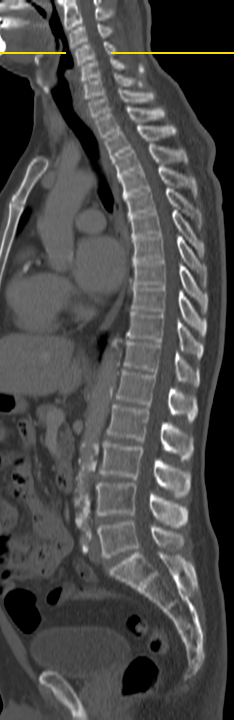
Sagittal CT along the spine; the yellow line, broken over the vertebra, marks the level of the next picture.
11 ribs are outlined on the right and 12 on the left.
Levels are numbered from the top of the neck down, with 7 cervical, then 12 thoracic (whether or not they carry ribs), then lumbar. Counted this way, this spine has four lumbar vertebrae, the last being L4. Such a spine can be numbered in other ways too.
The line runs through the body of C4.
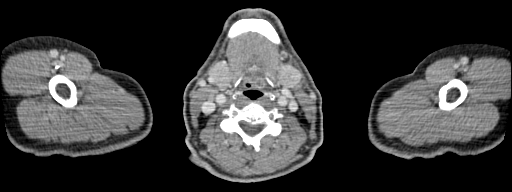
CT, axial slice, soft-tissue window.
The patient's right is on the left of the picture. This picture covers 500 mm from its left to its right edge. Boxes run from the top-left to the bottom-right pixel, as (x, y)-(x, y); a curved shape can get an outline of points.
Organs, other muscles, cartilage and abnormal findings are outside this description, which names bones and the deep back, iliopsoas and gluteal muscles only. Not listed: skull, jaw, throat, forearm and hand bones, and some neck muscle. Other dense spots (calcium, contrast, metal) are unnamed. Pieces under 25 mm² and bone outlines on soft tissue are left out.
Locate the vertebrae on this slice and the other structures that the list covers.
[{"structure": "C4 vertebra", "location": "(221, 104)-(282, 151)"}, {"structure": "left humerus", "location": "(439, 79)-(467, 111)"}, {"structure": "right humerus", "location": "(49, 74)-(76, 107)"}]